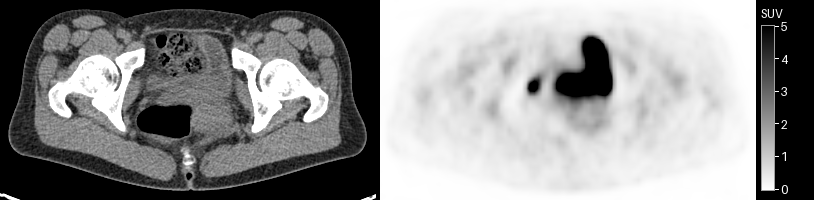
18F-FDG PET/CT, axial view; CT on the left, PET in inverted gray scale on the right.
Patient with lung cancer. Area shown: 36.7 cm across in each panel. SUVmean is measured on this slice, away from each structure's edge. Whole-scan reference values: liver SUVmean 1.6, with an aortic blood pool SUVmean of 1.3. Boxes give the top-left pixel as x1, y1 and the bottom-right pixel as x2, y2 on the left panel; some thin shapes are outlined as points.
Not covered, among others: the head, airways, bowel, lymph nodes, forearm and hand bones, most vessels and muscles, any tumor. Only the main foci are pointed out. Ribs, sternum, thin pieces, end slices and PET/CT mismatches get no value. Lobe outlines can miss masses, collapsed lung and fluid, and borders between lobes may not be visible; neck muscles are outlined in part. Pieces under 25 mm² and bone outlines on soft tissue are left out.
Pelvis.
Urinary bladder, x1=165 y1=36 x2=228 y2=88, peak above SUV 5, the top of the scale. Left femoral artery at x1=253 y1=32 x2=261 y2=40. The right femoral artery is at x1=116 y1=29 x2=124 y2=37. Left external iliac or femoral vein: x1=245 y1=35 x2=255 y2=44. Right external iliac or femoral vein: x1=122 y1=32 x2=130 y2=42. The left gluteus maximus is at x1=205 y1=115 x2=336 y2=174, SUVmean 0.4. Right gluteus maximus, x1=37 y1=112 x2=170 y2=177, SUVmean 0.5. Right gluteus medius at x1=42 y1=77 x2=47 y2=90. Left iliopsoas, x1=259 y1=32 x2=292 y2=57, SUVmean 0.6. The right iliopsoas is at x1=90 y1=29 x2=116 y2=50, SUVmean 0.6. The left acetabulum, superior pubic ramus and ischium are at outline 232,48 253,54 260,60 254,81 260,90 277,97 280,102 280,109 271,116 267,126 257,132 252,130 255,113 248,76 232,64, SUVmean 1.1. Right acetabulum, superior pubic ramus and ischium outline 140,48 144,48 144,61 131,71 122,94 124,129 120,130 92,104 92,100 119,87 122,71 115,59 120,54: SUVmean 1.3. The left femur is at x1=260 y1=59 x2=327 y2=121, SUVmean 0.9. Right femur x1=49 y1=55 x2=117 y2=116: SUVmean 0.8.
There is also increased uptake at x1=148 y1=79 x2=158 y2=92 (peak above SUV 5, the top of the scale).